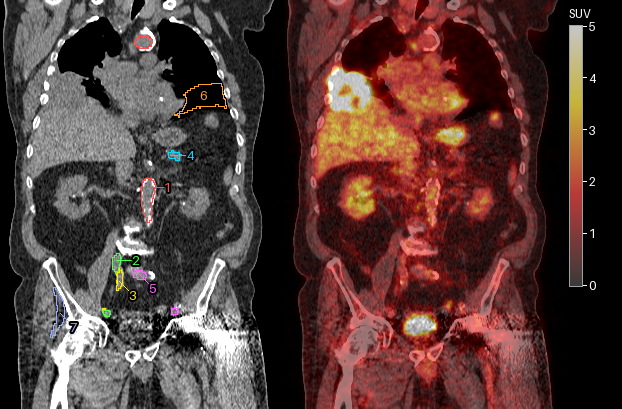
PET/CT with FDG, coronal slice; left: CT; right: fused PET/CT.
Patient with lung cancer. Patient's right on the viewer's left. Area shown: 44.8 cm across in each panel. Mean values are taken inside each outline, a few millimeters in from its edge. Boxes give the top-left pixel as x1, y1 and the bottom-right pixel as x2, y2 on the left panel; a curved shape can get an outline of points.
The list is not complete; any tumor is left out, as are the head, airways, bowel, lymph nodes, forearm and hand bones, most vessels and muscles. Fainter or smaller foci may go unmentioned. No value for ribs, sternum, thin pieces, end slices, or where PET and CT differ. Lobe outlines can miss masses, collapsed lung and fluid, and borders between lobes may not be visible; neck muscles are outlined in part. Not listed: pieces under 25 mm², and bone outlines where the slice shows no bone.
The plane lies in the middle of the trunk.
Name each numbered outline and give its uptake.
1: aorta, SUVmean 2.1
2: right iliac or femoral vein, SUVmean 1.6
3: right iliac artery
4: pancreas, SUVmean 1.3
5: left iliac or femoral vein
6: left lower lobe, SUVmean 0.4
7: right gluteus minimus, SUVmean 0.8
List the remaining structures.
Left adrenal gland: x1=161 y1=169 x2=173 y2=177
Urinary bladder: x1=119 y1=321 x2=148 y2=339; peak above SUV 5, the top of the scale
Left kidney: x1=180 y1=188 x2=209 y2=219; SUVmean 2.1
Right kidney: x1=54 y1=174 x2=88 y2=219; SUVmean 2.7
Liver: x1=30 y1=98 x2=135 y2=177; SUVmean 2.7
Right lower lobe: x1=90 y1=88 x2=107 y2=104
Right middle lobe: x1=72 y1=68 x2=92 y2=80 and x1=86 y1=81 x2=100 y2=89
Left upper lobe: x1=158 y1=21 x2=220 y2=95; SUVmean 0.5
Right upper lobe: x1=57 y1=19 x2=120 y2=70; SUVmean 0.5
Stomach: x1=152 y1=128 x2=185 y2=147; SUVmean 3.6; in or next to it: peak above SUV 5, the top of the scale
Left thyroid lobe: x1=139 y1=0 x2=152 y2=18; SUVmean 1.6
Right thyroid lobe: x1=122 y1=0 x2=130 y2=14; SUVmean 1.5
Myocardium: x1=154 y1=84 x2=181 y2=119; SUVmean 2.4
Left atrium: x1=112 y1=77 x2=157 y2=115; SUVmean 2.3
Right atrium: x1=127 y1=111 x2=132 y2=113
Left ventricle: x1=155 y1=92 x2=167 y2=112; SUVmean 2.6
Left iliac artery: x1=147 y1=270 x2=153 y2=279 and x1=174 y1=302 x2=179 y2=309
Inferior vena cava: x1=115 y1=148 x2=132 y2=183 and x1=116 y1=109 x2=137 y2=142; SUVmean 2.0
Portal and splenic vein: x1=161 y1=154 x2=165 y2=158
Pulmonary artery: x1=100 y1=62 x2=135 y2=76 and x1=140 y1=54 x2=155 y2=67; SUVmean 2.0
Right gluteus medius: x1=33 y1=272 x2=52 y2=340; SUVmean 1.0
Left gluteus minimus: x1=213 y1=276 x2=224 y2=307; SUVmean 0.8
Left iliopsoas: x1=182 y1=263 x2=211 y2=310; SUVmean 1.0
Right iliopsoas: outline 111,233 114,235 113,250 111,251 104,288 99,296 99,312 92,316 65,290 60,279 59,270 60,268 72,289 86,289 88,272 105,247 106,238 and x1=70 y1=368 x2=75 y2=380; SUVmean 0.9
Left hip bone: outline 217,257 224,261 224,264 216,274 200,324 193,331 179,331 174,337 171,335 161,337 171,319 180,315 187,315 196,310 197,298 211,277 213,263; SUVmean 1.4
Left pubic bone: x1=143 y1=341 x2=158 y2=361; SUVmean 1.5
Right ilium and acetabulum: outline 49,257 55,259 57,275 64,290 71,295 82,310 92,317 99,317 106,326 108,335 104,346 100,346 98,342 100,338 97,335 92,335 85,329 70,331 65,327 68,311 65,309 64,300 51,279 47,268 42,265; SUVmean 1.1
Right pubic bone: x1=125 y1=351 x2=139 y2=367; SUVmean 1.6
Left clavicle: x1=163 y1=0 x2=174 y2=10; SUVmean 0.5
Right clavicle: x1=92 y1=0 x2=101 y2=5
Right femur: x1=50 y1=326 x2=94 y2=408; SUVmean 0.7
Right humerus: x1=45 y1=0 x2=60 y2=5
Vertebrae (parts of two levels): x1=123 y1=227 x2=138 y2=243 and outline 117,240 122,248 129,248 130,250 145,250 151,252 146,252 145,254 142,252 141,254 134,254 133,252 129,254 126,250 121,252 117,247
Right ribs: x1=86 y1=17 x2=97 y2=22 and x1=68 y1=30 x2=77 y2=35 and x1=57 y1=39 x2=64 y2=46 and x1=51 y1=53 x2=56 y2=61 and x1=48 y1=68 x2=52 y2=74 and x1=44 y1=83 x2=47 y2=89 and x1=40 y1=94 x2=47 y2=104 and x1=33 y1=116 x2=38 y2=128 and x1=27 y1=144 x2=31 y2=157 and x1=26 y1=176 x2=31 y2=187 and x1=30 y1=204 x2=34 y2=213
Left ribs: x1=169 y1=17 x2=182 y2=23 and x1=193 y1=28 x2=200 y2=33 and x1=204 y1=39 x2=212 y2=46 and x1=211 y1=53 x2=218 y2=61 and x1=216 y1=71 x2=223 y2=78 and x1=224 y1=88 x2=228 y2=97 and x1=230 y1=109 x2=237 y2=119 and x1=236 y1=133 x2=242 y2=145 and x1=236 y1=161 x2=240 y2=172 and x1=234 y1=186 x2=237 y2=190
Increased uptake in or close to the right kidney lies at x1=75 y1=191 x2=80 y2=198; peak SUV 4.5 in this picture.
There is increased uptake at x1=43 y1=68 x2=86 y2=112 (peak above SUV 5, the top of the scale).